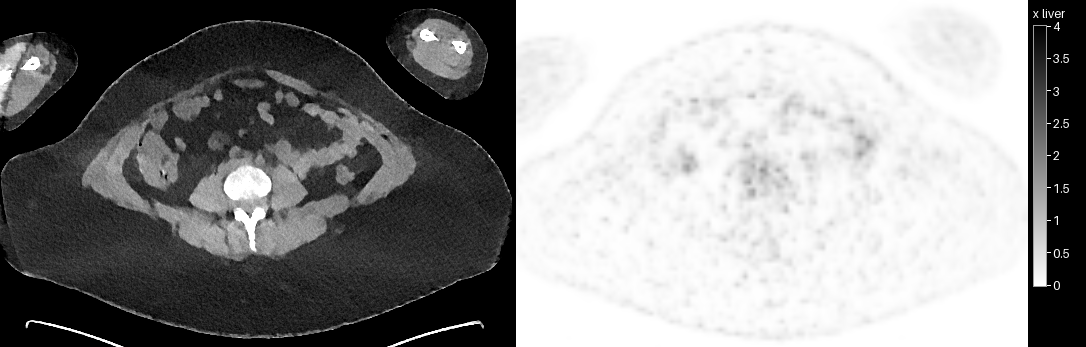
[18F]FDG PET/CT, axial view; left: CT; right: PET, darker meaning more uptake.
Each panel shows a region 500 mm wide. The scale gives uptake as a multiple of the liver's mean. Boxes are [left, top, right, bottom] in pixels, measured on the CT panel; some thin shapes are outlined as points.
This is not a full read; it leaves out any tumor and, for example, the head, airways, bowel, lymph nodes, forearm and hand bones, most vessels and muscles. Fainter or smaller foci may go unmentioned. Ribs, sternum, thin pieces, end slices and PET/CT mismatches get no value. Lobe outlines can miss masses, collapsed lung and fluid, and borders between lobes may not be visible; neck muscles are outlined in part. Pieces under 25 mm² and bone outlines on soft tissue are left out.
Abdominal level.
Anatomy and uptake:
Left common iliac artery: [255, 156, 263, 164]
Right common iliac artery: [241, 154, 251, 162]
Left deep back muscles: [258, 214, 322, 253]; mean uptake 0.1 times the liver's
Right deep back muscles: [181, 222, 247, 255]; mean uptake 0.2 times the liver's
Left psoas: [271, 166, 303, 204]; mean uptake 0.2 times the liver's
Right psoas: [192, 174, 223, 210]; mean uptake 0.1 times the liver's
Vertebra: [224, 167, 271, 200] and outline 255,210 263,210 264,217 255,222 254,249 252,249 249,233 241,220 235,220 235,213 243,211 249,219